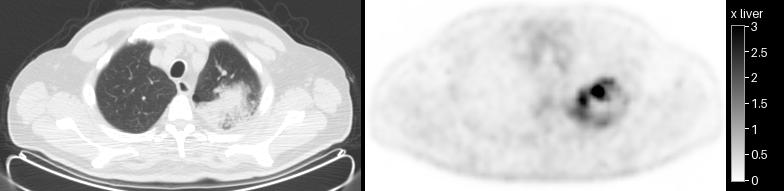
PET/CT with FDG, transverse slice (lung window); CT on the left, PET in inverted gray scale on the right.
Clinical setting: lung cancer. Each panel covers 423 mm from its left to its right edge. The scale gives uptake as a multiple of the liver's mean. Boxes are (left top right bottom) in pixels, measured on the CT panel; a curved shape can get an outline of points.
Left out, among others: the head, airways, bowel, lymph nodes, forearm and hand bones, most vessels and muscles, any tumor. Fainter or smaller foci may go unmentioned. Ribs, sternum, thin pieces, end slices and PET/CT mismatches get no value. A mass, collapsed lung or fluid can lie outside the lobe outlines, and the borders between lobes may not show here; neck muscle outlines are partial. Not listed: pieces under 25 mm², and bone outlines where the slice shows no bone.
Chest.
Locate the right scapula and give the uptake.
Outline 62,118 70,118 80,132 95,143 112,148 130,146 137,154 131,151 118,153 102,165 95,166 92,162 98,153 97,148 73,129 59,127 56,121; mean uptake 0.4 times the liver's.
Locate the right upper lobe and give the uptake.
At (94 40 177 132); mean uptake 0.2 times the liver's.
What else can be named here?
Right deep back muscles: (151 135 176 155); mean uptake 0.4 times the liver's
Vertebrae (parts of two levels): (169 97 191 120) and outline 166,126 174,128 177,132 182,132 191,126 193,127 183,139 183,156 179,153 175,137 166,129 and (155 134 164 141) and (196 134 205 140); mean uptake 0.8 times the liver's
Right ribs: (129 30 139 41) and (97 52 110 69) and (85 86 94 105) and (106 127 164 141)
Left ribs: (218 30 227 38) and (248 55 261 72) and (260 89 271 114) and outline 197,124 211,131 213,135 225,135 238,138 234,141 213,140 209,138 207,132 198,128
Sternum: (153 19 205 38)
Left deep back muscles: (186 137 210 157); mean uptake 0.4 times the liver's
Left scapula: outline 293,110 302,111 303,117 299,122 286,126 271,141 268,147 270,164 262,164 250,152 235,151 226,154 228,148 235,143 253,144 272,136 287,114; mean uptake 0.3 times the liver's
Left upper lobe: (192 40 261 102); mean uptake 0.3 times the liver's
There is a focus of increased uptake in the chest, left of the midline, next to the left upper lobe (peak above 3 times the liver's mean, the top of the scale), at (205 78 249 121). A focus of increased uptake lies in the chest, left of the midline, at (231 119 242 125); peak uptake 1.6 times the liver's mean.